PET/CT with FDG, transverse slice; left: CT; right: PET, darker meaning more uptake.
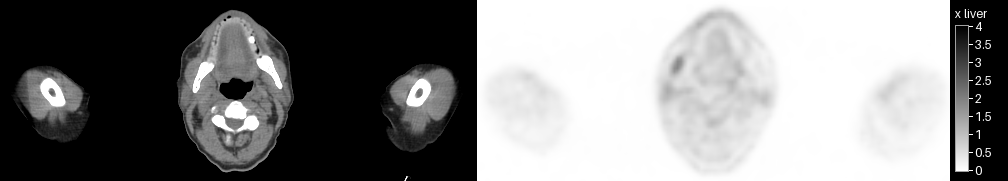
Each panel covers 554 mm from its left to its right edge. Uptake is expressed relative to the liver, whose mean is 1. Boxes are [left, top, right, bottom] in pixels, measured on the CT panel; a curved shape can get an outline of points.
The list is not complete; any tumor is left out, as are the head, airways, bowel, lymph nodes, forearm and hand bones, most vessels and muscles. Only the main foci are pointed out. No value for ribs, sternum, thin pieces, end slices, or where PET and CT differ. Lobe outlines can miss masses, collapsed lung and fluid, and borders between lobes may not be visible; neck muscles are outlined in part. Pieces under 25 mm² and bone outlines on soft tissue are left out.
Level of the upper cervical spine.
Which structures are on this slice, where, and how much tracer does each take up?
Left humerus, [407, 79, 430, 106], mean uptake 0.5 times the liver's. The right humerus is at [41, 79, 64, 105], mean uptake 0.3 times the liver's. The cervical vertebrae (parts of two levels) are at [228, 102, 242, 117] and [238, 107, 246, 118] and [212, 116, 223, 125] and [245, 117, 257, 129] and [219, 123, 230, 130] and [239, 124, 249, 130].
A focus of increased uptake lies at the level of the upper neck, over 4 cm in front of the spine, right of the midline, at [196, 57, 205, 72]; peak uptake 1.9 times the liver's mean.